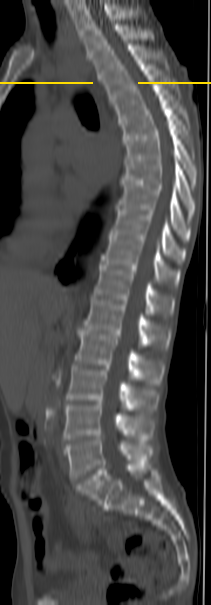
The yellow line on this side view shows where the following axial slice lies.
The slice is at T4.
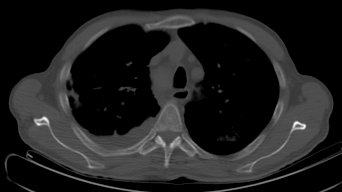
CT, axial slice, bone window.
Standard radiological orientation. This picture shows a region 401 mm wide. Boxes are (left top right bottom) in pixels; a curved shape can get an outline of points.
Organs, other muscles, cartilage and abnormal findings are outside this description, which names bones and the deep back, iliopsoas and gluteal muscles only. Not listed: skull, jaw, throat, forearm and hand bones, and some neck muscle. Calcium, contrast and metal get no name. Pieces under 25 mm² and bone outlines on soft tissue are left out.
T4 at (155 104 181 131) and (160 143 176 166). Part of T5: (170 136 194 156) and (139 136 163 154). Left rib 2 at (244 31 254 40). Left rib 3 at (274 63 284 87). The left rib 4 is at (273 101 282 123). The left rib 5 is at outline 261,135 263,135 261,142 252,151 242,157 233,159 237,153 and (182 133 215 157). Right rib 2 at (85 29 105 47). Right rib 3 at (60 65 69 80). The right rib 4 is at (60 94 68 111). Right rib 5: outline 74,127 107,151 130,147 141,141 152,129 155,134 138,151 105,156 86,146 74,131. Sternum at (149 15 193 28). The left scapula is at outline 295,121 305,124 305,128 294,130 290,134 285,144 279,150 269,156 259,159 253,165 250,171 238,170 239,167 251,163 261,157 267,156 280,147 287,139 292,125. Right scapula: outline 43,116 48,119 53,134 62,143 101,163 102,166 89,167 79,153 59,143 46,125 37,125 34,120. Left paraspinal muscles at (172 151 194 167). The right paraspinal muscles are at (140 149 162 165).